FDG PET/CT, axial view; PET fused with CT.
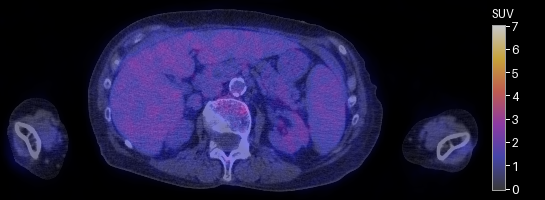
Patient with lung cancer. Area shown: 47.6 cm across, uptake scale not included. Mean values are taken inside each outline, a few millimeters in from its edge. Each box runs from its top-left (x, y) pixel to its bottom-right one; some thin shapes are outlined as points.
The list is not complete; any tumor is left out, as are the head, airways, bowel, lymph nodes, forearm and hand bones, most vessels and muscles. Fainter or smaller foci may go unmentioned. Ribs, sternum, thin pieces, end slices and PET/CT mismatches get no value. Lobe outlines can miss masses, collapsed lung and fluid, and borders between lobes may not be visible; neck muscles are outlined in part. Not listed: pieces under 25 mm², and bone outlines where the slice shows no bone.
Abdomen.
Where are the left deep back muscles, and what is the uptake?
At (235, 155) to (293, 182); SUVmean about 0.8.
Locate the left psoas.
At (255, 114) to (262, 133).
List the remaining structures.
Left humerus: (437, 132) to (469, 159); SUVmean about 0.4
Right humerus: (15, 122) to (40, 157); SUVmean about 0.5
Right psoas: (197, 123) to (199, 133)
Right deep back muscles: (164, 155) to (220, 180); SUVmean about 0.9
Right kidney: (166, 120) to (193, 147)
Aorta: (229, 78) to (245, 94); SUVmean about 1.6, below the liver
Left ribs: (349, 97) to (356, 105) and (352, 115) to (357, 123)
Pancreas: (254, 60) to (293, 97) and (208, 60) to (240, 77); SUVmean about 1.5, below the liver
Right ribs: (104, 78) to (110, 87) and (104, 108) to (110, 120)
Inferior vena cava: (201, 77) to (222, 96); SUVmean about 1.6, below the liver
Vertebrae (parts of two levels): (203, 98) to (251, 157) and (209, 141) to (214, 148) and (211, 148) to (243, 179); SUVmean about 1.9
Left kidney: (268, 111) to (308, 153); SUVmean about 1.9, similar to the liver
Stomach: (280, 51) to (303, 79); SUVmean about 1.6, below the liver
Spleen: (306, 64) to (345, 153); SUVmean about 1.7, similar to the liver
Liver: outline (220, 29) (278, 36) (292, 41) (295, 46) (271, 55) (253, 52) (209, 63) (201, 62) (198, 51) (192, 49) (189, 56) (194, 67) (188, 75) (165, 75) (181, 90) (184, 108) (180, 118) (164, 138) (158, 152) (140, 152) (119, 132) (112, 115) (111, 88) (123, 65) (141, 50) (171, 37); SUVmean about 1.9